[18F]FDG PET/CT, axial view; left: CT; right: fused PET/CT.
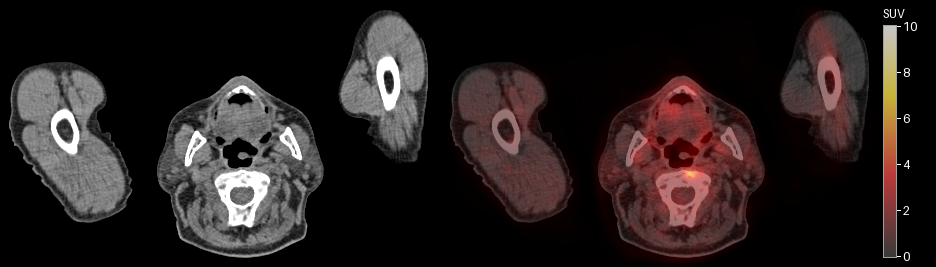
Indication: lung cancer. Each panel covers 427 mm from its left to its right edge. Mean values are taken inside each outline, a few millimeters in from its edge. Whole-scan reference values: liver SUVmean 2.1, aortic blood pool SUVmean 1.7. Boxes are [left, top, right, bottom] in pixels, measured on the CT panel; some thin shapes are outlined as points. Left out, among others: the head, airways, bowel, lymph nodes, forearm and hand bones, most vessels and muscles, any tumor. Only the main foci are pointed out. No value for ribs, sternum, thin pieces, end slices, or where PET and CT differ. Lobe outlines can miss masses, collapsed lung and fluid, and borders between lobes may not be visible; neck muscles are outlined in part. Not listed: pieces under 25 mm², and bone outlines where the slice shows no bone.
Level of the upper cervical spine.
Left humerus, [377, 56, 399, 111], SUVmean 1.4. Right humerus, [51, 110, 79, 155], SUVmean 0.8. The cervical vertebra is at [215, 170, 268, 226], SUVmean 1.9 outside the focus.
A focus of increased uptake lies at the edge of the spine, at [242, 166, 261, 178]; peak SUV 5.9 in this picture. There is a focus of increased uptake at the level of the upper neck, over 4 cm in front of the spine (peak SUV 3.7 in this picture), at [222, 103, 237, 115]. At the edge of a vertebra, degenerative change or muscle can take up FDG; infection, inflammation or a tumor can look the same.